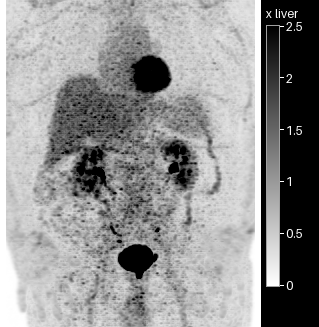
MIP of an FDG PET scan, seen from the front, shoulders to thighs, in inverted gray scale.
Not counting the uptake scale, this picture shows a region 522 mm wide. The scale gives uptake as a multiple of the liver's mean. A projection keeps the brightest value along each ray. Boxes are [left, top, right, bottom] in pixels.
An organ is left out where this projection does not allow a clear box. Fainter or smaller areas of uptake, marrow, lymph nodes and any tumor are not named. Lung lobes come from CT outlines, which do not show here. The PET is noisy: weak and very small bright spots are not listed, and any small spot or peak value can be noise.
| Structure | Location | Uptake |
|---|---|---|
| heart | [96, 45, 172, 98] | peak above 2.5 times the liver's mean, the top of the scale |
| liver | [43, 70, 158, 169] | projected value about 1.6 x the liver's mean |
| spleen | [151, 87, 211, 139] | projected value about 1.1 x the liver's mean |
| left kidney | [158, 128, 199, 192] | peak above 2.5 times the liver's mean, the top of the scale |
| right kidney | [68, 138, 108, 197] | peak above 2.5 times the liver's mean, the top of the scale |
| urinary bladder | [116, 243, 153, 279] | peak above 2.5 times the liver's mean, the top of the scale |
Further increased uptake at [153, 253, 157, 262] (peak above 2.5 times the liver's mean, the top of the scale) lies outside the named organs, though on this projection it may overlap them.